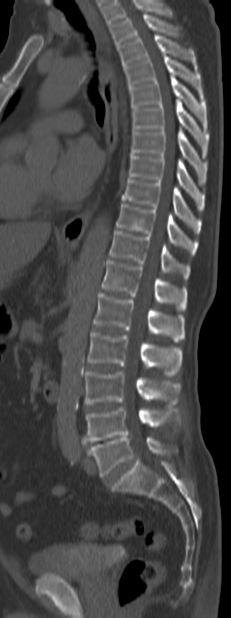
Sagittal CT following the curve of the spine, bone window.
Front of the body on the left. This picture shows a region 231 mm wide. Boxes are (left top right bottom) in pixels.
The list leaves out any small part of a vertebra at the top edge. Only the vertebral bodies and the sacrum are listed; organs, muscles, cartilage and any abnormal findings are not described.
Vertebral bodies, top to bottom:
T1: (102 3 124 20)
T2: (110 21 134 42)
T3: (119 42 144 62)
T4: (125 61 154 83)
T5: (131 84 160 106)
T6: (133 108 164 128)
T7: (133 132 165 154)
T8: (130 157 163 179)
T9: (125 182 160 206)
T10: (117 206 155 232)
T11: (111 231 148 260)
T12: (102 261 140 291)
L1: (95 294 133 326)
L2: (89 333 127 362)
L3: (86 372 124 401)
L4: (87 409 127 440)
L5: (92 438 133 473)
Sacrum and coccyx: (111 459 200 605)